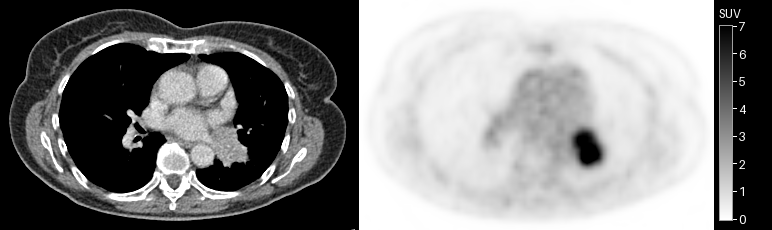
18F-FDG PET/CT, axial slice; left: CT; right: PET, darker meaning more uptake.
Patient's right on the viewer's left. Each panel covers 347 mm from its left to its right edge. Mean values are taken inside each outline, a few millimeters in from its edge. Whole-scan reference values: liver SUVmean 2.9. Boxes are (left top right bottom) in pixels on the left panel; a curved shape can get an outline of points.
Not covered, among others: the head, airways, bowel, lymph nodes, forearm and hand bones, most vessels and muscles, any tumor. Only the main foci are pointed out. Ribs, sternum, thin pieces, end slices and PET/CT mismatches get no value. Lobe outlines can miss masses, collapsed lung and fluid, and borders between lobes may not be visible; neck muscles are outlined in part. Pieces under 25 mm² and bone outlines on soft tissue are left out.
The slice passes through the chest.
Left lower lobe, (200 146 277 191), SUVmean about 1.0, well below the liver. Right lower lobe (64 132 165 193): SUVmean about 0.8, well below the liver. Right middle lobe, (59 80 148 136), SUVmean about 0.5, well below the liver. Left upper lobe, (199 52 288 151), SUVmean about 0.6, well below the liver. Right upper lobe (62 44 188 96): SUVmean about 0.5, well below the liver. Left atrium (167 109 208 136): SUVmean about 2.3, below the liver. Aorta (159 69 195 102) and (190 144 214 168): SUVmean about 2.5, similar to the liver. Pulmonary artery, (198 67 226 96), SUVmean about 2.3, below the liver. Left deep back muscles (178 195 212 209): SUVmean about 1.3. The right deep back muscles are at (142 195 168 209). The left scapula is at (274 148 306 181). The right scapula is at (41 133 61 170). Sternum at (161 39 197 52). Vertebrae (parts of three levels): (158 144 180 173) and (176 177 189 189) and (159 180 172 191) and (162 189 185 202) and (170 203 175 208). Right ribs at (92 41 117 54) and (58 77 68 92) and (53 115 58 129) and (59 140 66 156) and (73 167 88 188) and outline 155,172 159,175 159,181 142,198 122,200 110,197 112,194 129,194 141,189 152,180. The left ribs are at (244 50 266 66) and (286 84 294 97) and (289 109 294 122) and (281 135 288 152) and (259 166 274 185) and outline 191,171 203,186 211,190 237,194 222,198 205,196 190,182 188,175.
Focal uptake in the chest, left of the midline, next to the left lower lobe and the left upper lobe, at (213 129 243 166): peak over SUV 7, where the scale ends.